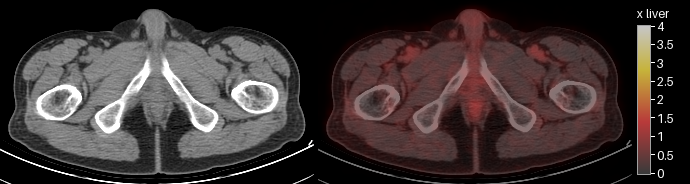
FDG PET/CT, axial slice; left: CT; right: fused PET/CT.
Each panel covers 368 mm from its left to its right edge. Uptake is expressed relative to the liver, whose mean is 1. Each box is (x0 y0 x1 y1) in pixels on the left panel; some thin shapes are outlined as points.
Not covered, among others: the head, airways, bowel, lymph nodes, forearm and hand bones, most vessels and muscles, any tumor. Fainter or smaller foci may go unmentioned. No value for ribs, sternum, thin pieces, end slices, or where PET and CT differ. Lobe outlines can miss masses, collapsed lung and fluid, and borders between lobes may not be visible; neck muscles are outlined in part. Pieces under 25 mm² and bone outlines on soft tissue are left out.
Pelvic level.
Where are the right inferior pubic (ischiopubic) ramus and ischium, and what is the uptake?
Outline 146,60 150,67 148,75 139,89 126,100 118,127 109,133 105,132 96,122 96,113 122,96; mean uptake 0.2 times the liver's.
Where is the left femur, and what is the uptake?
At (232 80 278 113); mean uptake 0.2 times the liver's.
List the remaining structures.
Left gluteus maximus: (180 117 281 157); mean uptake 0.3 times the liver's
Right iliopsoas: (69 67 79 83)
Left iliopsoas: (232 65 243 79)
Right femur: (36 84 81 120); mean uptake 0.3 times the liver's
Left ischium and pubic bone: outline 163,58 190,95 216,113 217,120 209,131 197,128 191,121 190,112 161,71; mean uptake 0.2 times the liver's
Right gluteus maximus: (31 121 137 159); mean uptake 0.3 times the liver's